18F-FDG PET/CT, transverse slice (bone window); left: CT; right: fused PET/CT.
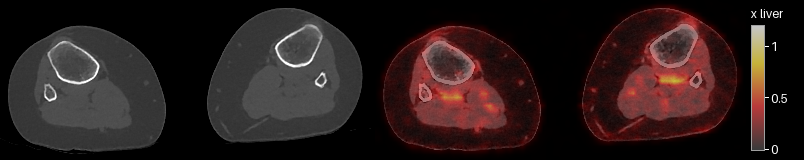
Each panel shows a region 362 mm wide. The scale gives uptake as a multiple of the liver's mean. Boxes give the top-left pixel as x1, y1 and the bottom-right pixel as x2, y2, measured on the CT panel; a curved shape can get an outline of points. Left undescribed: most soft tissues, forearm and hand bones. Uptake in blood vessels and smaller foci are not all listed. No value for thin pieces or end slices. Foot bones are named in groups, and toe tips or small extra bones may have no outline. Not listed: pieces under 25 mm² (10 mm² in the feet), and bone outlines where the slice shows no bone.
The slice passes through the lower legs.
Left fibula at x1=315 y1=72 x2=326 y2=87. The right fibula is at x1=45 y1=84 x2=56 y2=102. Left tibia, x1=275 y1=23 x2=323 y2=68, about 0.1 x liver. Right tibia x1=48 y1=40 x2=99 y2=85: about 0.1 x liver.